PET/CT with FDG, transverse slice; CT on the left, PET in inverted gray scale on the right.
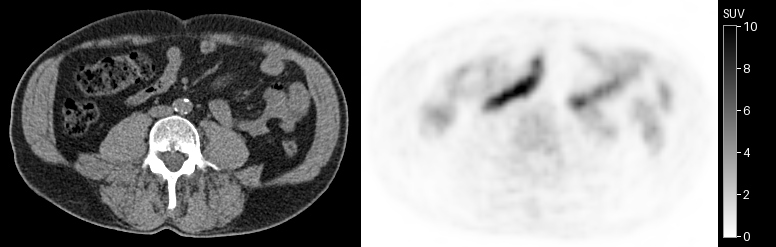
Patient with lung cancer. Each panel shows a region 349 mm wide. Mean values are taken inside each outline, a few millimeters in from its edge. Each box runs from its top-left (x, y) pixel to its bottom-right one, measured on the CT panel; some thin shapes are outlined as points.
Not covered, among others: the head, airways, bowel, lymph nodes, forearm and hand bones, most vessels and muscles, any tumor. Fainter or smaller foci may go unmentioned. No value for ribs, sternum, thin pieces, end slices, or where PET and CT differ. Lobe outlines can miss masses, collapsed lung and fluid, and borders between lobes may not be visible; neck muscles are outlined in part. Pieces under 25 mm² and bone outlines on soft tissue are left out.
Abdominal level.
Anatomy and uptake:
Aorta: (178, 100) to (191, 111)
Right common iliac artery: (172, 102) to (180, 108)
Inferior vena cava: (163, 108) to (171, 113)
Left deep back muscles: (180, 176) to (240, 228); SUVmean 0.5
Right deep back muscles: (103, 171) to (166, 225); SUVmean 0.6
Left psoas: (203, 122) to (245, 165); SUVmean 0.8
Right psoas: (101, 114) to (148, 159); SUVmean 0.8
Vertebra: outline (171, 116) (192, 124) (198, 134) (201, 158) (215, 165) (216, 169) (196, 163) (192, 172) (181, 173) (173, 182) (173, 207) (168, 207) (167, 179) (160, 172) (153, 172) (145, 159) (152, 154) (170, 173) (177, 173) (190, 158) (189, 153) (180, 150) (151, 150) (151, 128) (161, 119); SUVmean 2.1
There is increased uptake outside the named organs at (209, 77) to (258, 110) (peak SUV 7.5 in this picture). Uptake is also increased at (123, 57) to (181, 109) (peak above SUV 10, the top of the scale).